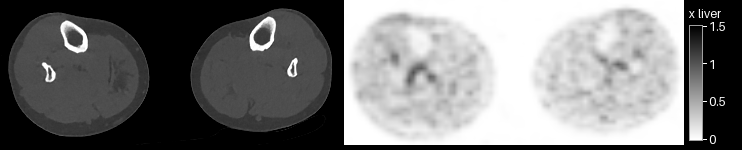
18F-FDG PET/CT, transverse slice (bone window); left: CT; right: PET, darker meaning more uptake.
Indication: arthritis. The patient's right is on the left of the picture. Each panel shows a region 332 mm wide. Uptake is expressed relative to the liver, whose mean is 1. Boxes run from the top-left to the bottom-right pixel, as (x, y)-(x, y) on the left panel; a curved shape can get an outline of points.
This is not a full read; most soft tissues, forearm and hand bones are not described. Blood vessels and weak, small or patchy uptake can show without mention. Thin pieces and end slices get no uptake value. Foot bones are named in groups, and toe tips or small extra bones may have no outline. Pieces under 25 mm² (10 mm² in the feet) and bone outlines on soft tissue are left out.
Lower legs.
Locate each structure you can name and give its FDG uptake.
The left fibula is at (287, 57)-(298, 77). Right fibula at (42, 62)-(55, 82). Left tibia, (248, 15)-(276, 51), about 0.1 x liver. Right tibia, (59, 20)-(88, 53), about 0.1 x liver.